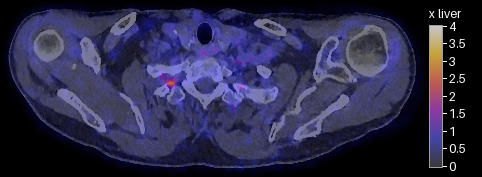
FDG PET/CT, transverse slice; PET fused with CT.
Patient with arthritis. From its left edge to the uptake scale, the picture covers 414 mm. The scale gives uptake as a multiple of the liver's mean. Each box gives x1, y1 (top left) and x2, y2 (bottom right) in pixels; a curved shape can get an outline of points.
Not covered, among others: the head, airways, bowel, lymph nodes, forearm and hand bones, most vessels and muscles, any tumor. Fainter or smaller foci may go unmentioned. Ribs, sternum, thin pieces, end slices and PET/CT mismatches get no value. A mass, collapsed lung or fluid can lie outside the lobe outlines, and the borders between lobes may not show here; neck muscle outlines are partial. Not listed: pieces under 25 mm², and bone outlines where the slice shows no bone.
The slice passes through the thoracic inlet.
| Structure | Location | Uptake |
|---|---|---|
| left thyroid lobe | x1=222 y1=31 x2=231 y2=50 | - |
| right thyroid lobe | x1=179 y1=25 x2=188 y2=49 | - |
| left deep back muscles | x1=210 y1=103 x2=238 y2=132 | mean uptake 0.3 times the liver's |
| right deep back muscles | x1=170 y1=100 x2=198 y2=130 | mean uptake 0.4 times the liver's |
| left clavicle | x1=252 y1=18 x2=285 y2=34 | - |
| right clavicle | x1=113 y1=12 x2=138 y2=34 | - |
| left humerus | x1=346 y1=24 x2=390 y2=77 | mean uptake 0.1 times the liver's |
| right humerus | x1=31 y1=27 x2=67 y2=64 | mean uptake 0.1 times the liver's |
| left scapula | outline 331,36 337,38 337,46 330,53 331,60 345,62 357,81 326,81 310,94 307,99 309,108 305,108 304,115 291,123 297,125 308,121 336,101 338,94 345,94 347,103 329,113 316,133 294,141 282,135 272,143 272,128 282,124 288,113 297,111 303,94 317,84 318,55 | mean uptake 0.3 times the liver's |
| right scapula | x1=67 y1=36 x2=101 y2=73 and outline 63,88 72,90 101,117 109,130 100,132 91,127 76,107 60,97 59,91 and x1=122 y1=96 x2=142 y2=132 | mean uptake 0.3 times the liver's |
| vertebrae (parts of two levels) | x1=188 y1=59 x2=221 y2=81 and x1=183 y1=84 x2=204 y2=103 and x1=214 y1=84 x2=239 y2=104 and x1=168 y1=88 x2=185 y2=103 and x1=209 y1=93 x2=218 y2=101 | mean uptake 0.7 times the liver's |
| right ribs | x1=145 y1=62 x2=188 y2=76 and x1=151 y1=84 x2=172 y2=96 | - |
| left ribs | x1=258 y1=65 x2=270 y2=76 and x1=223 y1=67 x2=231 y2=75 and x1=232 y1=83 x2=278 y2=102 | - |